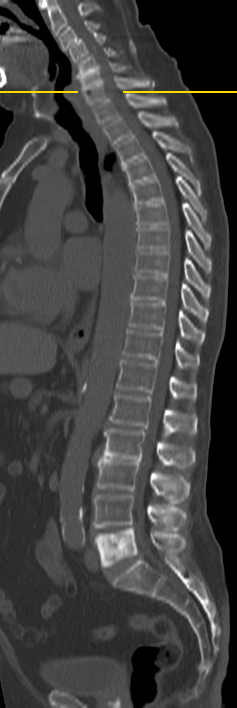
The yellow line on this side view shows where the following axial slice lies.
The line runs through the body of C7.
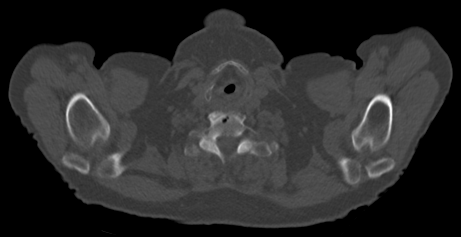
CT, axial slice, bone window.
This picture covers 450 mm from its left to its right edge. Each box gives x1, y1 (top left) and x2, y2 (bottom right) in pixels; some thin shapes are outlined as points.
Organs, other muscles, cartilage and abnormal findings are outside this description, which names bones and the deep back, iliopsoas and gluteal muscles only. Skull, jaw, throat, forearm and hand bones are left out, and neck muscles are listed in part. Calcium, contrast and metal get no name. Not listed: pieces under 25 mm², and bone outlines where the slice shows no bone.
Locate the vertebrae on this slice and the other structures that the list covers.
Anatomy:
- C7: x1=189 y1=113 x2=248 y2=162 and x1=236 y1=147 x2=246 y2=152
- Part of T1: x1=238 y1=140 x2=271 y2=155 and x1=184 y1=144 x2=199 y2=155
- Left rib 1: x1=271 y1=143 x2=277 y2=149
- Left clavicle: x1=336 y1=157 x2=359 y2=183
- Right clavicle: x1=97 y1=151 x2=126 y2=177
- Left humerus: x1=351 y1=93 x2=392 y2=154
- Right humerus: x1=66 y1=92 x2=109 y2=151
- Left scapula: x1=365 y1=154 x2=394 y2=178
- Right scapula: x1=62 y1=149 x2=89 y2=173
- Left paraspinal muscles (part): x1=236 y1=156 x2=268 y2=189
- Right paraspinal muscles (part): x1=187 y1=155 x2=219 y2=186